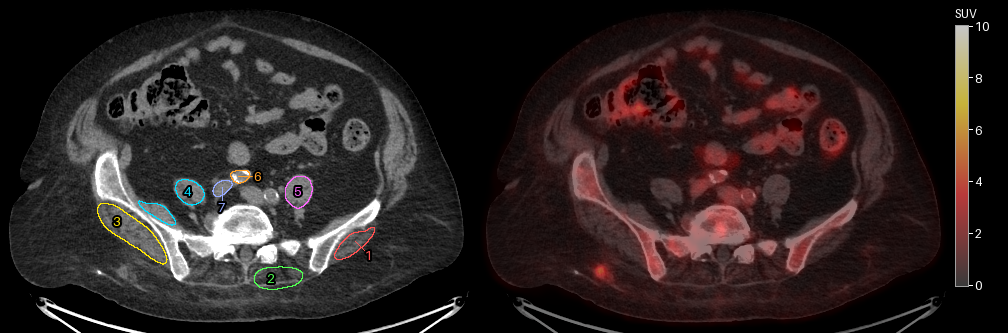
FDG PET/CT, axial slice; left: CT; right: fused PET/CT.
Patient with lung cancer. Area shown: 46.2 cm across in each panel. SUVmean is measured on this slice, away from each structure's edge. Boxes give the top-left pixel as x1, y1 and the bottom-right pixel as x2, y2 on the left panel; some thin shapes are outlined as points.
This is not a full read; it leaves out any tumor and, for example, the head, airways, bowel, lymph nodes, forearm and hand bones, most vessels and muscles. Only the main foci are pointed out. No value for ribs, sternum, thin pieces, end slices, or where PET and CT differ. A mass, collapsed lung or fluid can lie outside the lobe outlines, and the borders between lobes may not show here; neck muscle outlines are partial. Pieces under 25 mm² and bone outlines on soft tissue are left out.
Pelvis.
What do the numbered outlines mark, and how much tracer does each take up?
1: left gluteus medius, mean SUV 0.5
2: left paraspinal muscles, mean SUV 0.6
3: right gluteus medius, mean SUV 0.6
4: right psoas and iliacus, mean SUV 0.5
5: left psoas muscle, mean SUV 0.6
6: right iliac artery
7: right common iliac vein
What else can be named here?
Left iliac artery: x1=263 y1=188 x2=280 y2=203
Left iliac vein: x1=242 y1=186 x2=265 y2=206; mean SUV 2.0
Right paraspinal muscles: x1=196 y1=262 x2=240 y2=292; mean SUV 0.7
Right gluteus maximus: x1=131 y1=256 x2=165 y2=276
Left iliac bone: outline 374,199 379,201 375,216 337,242 319,273 311,270 309,264 313,250 309,241 335,230; mean SUV 1.9
Right iliac bone: outline 107,151 115,153 121,184 130,199 159,222 180,232 176,244 188,268 188,273 180,280 171,271 165,247 151,225 127,207 100,197 95,178 96,165; mean SUV 1.9
Sacrum: x1=180 y1=230 x2=267 y2=258 and x1=257 y1=244 x2=276 y2=258 and x1=280 y1=240 x2=299 y2=254; mean SUV 1.8
Vertebra: x1=216 y1=206 x2=272 y2=234 and x1=262 y1=257 x2=269 y2=262; mean SUV 2.2